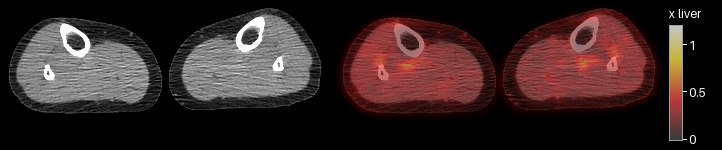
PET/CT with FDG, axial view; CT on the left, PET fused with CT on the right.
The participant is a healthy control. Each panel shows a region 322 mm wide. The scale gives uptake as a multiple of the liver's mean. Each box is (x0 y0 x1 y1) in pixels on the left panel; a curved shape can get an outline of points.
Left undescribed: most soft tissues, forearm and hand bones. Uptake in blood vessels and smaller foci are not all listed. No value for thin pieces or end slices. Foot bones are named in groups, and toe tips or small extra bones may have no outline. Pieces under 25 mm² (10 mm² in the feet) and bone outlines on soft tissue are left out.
The slice passes through the lower legs.
Left fibula at (273 57 283 71). Right fibula at (44 65 54 80). The left tibia is at (236 17 264 52), mean uptake 0.1 times the liver's. Right tibia (60 23 90 57): mean uptake 0.1 times the liver's.